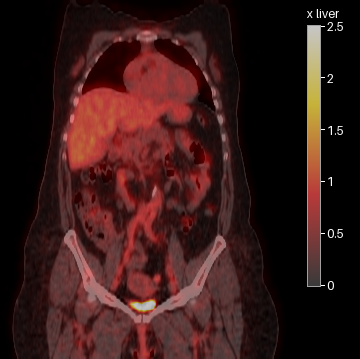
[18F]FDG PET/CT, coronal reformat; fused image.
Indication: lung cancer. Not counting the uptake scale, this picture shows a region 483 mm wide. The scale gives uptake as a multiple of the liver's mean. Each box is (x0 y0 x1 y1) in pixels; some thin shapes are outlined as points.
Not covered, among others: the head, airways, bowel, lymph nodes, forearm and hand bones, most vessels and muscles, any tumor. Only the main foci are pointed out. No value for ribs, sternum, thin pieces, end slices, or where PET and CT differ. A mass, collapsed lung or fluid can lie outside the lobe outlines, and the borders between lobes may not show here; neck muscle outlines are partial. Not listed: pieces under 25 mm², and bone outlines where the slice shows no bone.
The plane lies in the front part of the trunk.
[{"structure": "bladder", "location": "(126 300 155 308)", "uptake": "peak above the display maximum of 2.5 x liver"}, {"structure": "gallbladder", "location": "(102 140 111 149)"}, {"structure": "liver", "location": "(67 87 171 171)", "uptake": "mean uptake on this slice 1.0 times the whole liver's mean"}, {"structure": "middle lobe of the right lung", "location": "(83 62 125 93)", "uptake": "about 0.3 x liver"}, {"structure": "upper lobe of the left lung", "location": "outline 155,41 170,41 176,47 182,47 194,59 194,65 205,78 207,86 210,87 211,102 214,108 208,102 202,102 199,99 200,87 193,72 189,68 179,65 178,61 174,61 169,55 165,55 164,52 157,49", "uptake": "about 0.3 x liver"}, {"structure": "upper lobe of the right lung", "location": "(96 41 138 65)", "uptake": "about 0.3 x liver"}, {"structure": "pancreas", "location": "outline 153,125 157,125 158,128 164,128 167,131 169,143 158,143 157,139 136,139 135,149 131,158 125,158 124,161 121,155 124,144 127,144 128,140 134,140 138,134 141,134 142,131 147,131 148,128 152,128", "uptake": "about 0.6 x liver"}, {"structure": "stomach with its contents", "location": "(166 106 192 124)", "uptake": "about 0.7 x liver"}, {"structure": "heart muscle", "location": "(160 69 197 102)", "uptake": "about 0.6 x liver"}, {"structure": "right atrium", "location": "(124 62 140 96)", "uptake": "about 0.6 x liver"}, {"structure": "left ventricle", "location": "(169 72 193 99)", "uptake": "about 0.6 x liver"}, {"structure": "right ventricle", "location": "(139 56 174 102)", "uptake": "about 0.7 x liver"}, {"structure": "aorta", "location": "(150 184 160 208)"}, {"structure": "left iliac artery", "location": "(146 209 156 239) and (167 268 171 277)"}, {"structure": "right iliac artery", "location": "(128 219 137 246) and (116 265 121 274)"}, {"structure": "right common iliac artery", "location": "(142 206 152 214)"}, {"structure": "left external iliac or femoral vein", "location": "(168 281 175 292)"}, {"structure": "left common iliac vein", "location": "(142 219 147 233)"}, {"structure": "right external iliac or femoral vein", "location": "(111 278 117 289)"}, {"structure": "right common iliac vein", "location": "(137 215 140 221)"}, {"structure": "portal or splenic vein", "location": "(136 140 147 149)"}, {"structure": "left gluteus medius", "location": "(218 250 236 296)", "uptake": "about 0.2 x liver"}, {"structure": "right gluteus medius", "location": "(49 247 67 296)", "uptake": "about 0.3 x liver"}, {"structure": "left gluteus minimus", "location": "(207 259 220 299)", "uptake": "about 0.2 x liver"}, {"structure": "right gluteus minimus", "location": "(68 250 78 289)", "uptake": "about 0.3 x liver"}, {"structure": "left iliopsoas muscle", "location": "(167 237 212 286) and (194 303 210 324)", "uptake": "about 0.3 x liver"}, {"structure": "right iliopsoas muscle", "location": "(80 240 119 286) and (76 306 91 324)", "uptake": "about 0.3 x liver"}, {"structure": "left iliac bone, acetabulum and pubis", "location": "outline 218,234 223,237 225,246 211,262 201,289 198,292 196,289 192,289 188,293 188,299 182,305 175,305 174,308 163,308 158,314 154,314 147,324 144,324 142,315 153,312 161,303 170,300 171,297 176,297 180,290 191,286 200,268 211,255", "uptake": "about 0.4 x liver"}, {"structure": "right iliac bone, acetabulum and superior pubic ramus", "location": "outline 67,231 74,231 79,252 88,265 95,283 107,290 108,293 111,293 111,296 115,297 119,303 124,303 132,312 140,315 140,321 134,321 134,318 123,308 100,302 95,292 85,289 78,262 64,239", "uptake": "about 0.5 x liver"}, {"structure": "left femur", "location": "(189 297 196 305)"}, {"structure": "right femur", "location": "(87 290 95 302)"}, {"structure": "sternum", "location": "(137 31 156 43)"}, {"structure": "right ribs", "location": "(96 56 99 61) and (85 72 89 77) and (78 84 82 93) and (74 97 77 105) and (71 116 72 121) and (64 134 66 139) and (62 153 65 158)"}, {"structure": "left ribs", "location": "(195 59 199 65) and (203 72 207 80) and (212 87 214 96) and (214 100 217 108) and (218 116 222 124) and (222 134 224 139) and (224 153 227 158)"}]